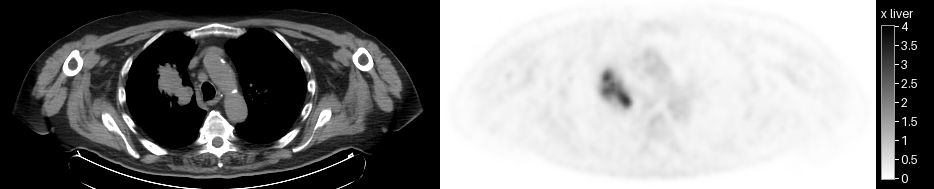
PET/CT with FDG, axial view; left: CT; right: PET, darker meaning more uptake.
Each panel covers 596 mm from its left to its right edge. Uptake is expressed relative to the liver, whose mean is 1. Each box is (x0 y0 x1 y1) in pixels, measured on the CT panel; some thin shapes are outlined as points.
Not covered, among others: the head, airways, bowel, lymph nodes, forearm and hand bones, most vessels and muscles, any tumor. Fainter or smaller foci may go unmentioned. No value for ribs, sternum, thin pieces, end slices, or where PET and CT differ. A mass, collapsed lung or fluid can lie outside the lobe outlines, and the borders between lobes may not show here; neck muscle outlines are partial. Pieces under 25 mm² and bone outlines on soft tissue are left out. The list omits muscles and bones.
The slice passes through the chest.
Anatomy and uptake:
- Left lower lobe: (236 110 293 142); mean uptake 0.2 times the liver's
- Right lower lobe: outline 205,111 197,136 192,141 180,147 166,146 166,143 190,126
- Left upper lobe: (226 29 305 119); mean uptake 0.2 times the liver's
- Right upper lobe: (126 33 204 144); mean uptake 0.3 times the liver's
- Aorta: (204 54 247 123); mean uptake 0.7 times the liver's
Focal uptake in the chest, right of the midline, next to the right upper lobe, at (160 69 191 108): peak uptake 3.2 times the liver's mean.